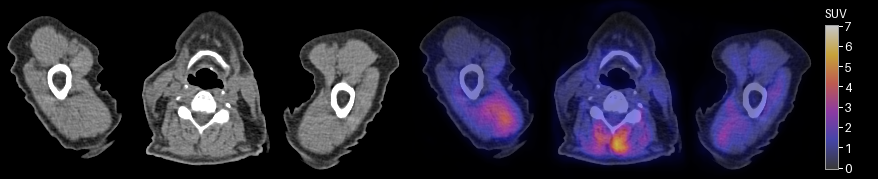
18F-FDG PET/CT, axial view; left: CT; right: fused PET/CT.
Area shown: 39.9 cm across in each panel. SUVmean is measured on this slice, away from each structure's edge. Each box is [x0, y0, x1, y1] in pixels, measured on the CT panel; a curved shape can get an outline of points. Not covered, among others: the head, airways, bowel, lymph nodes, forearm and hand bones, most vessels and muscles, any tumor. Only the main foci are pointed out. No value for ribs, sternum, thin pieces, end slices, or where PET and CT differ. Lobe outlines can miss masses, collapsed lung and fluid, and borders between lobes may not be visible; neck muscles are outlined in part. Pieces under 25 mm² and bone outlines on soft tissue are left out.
The slice passes through the middle of the neck.
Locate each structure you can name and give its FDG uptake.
| Structure | Location | Uptake |
|---|---|---|
| left humerus | [331, 82, 354, 117] | mean SUV 0.9 |
| right humerus | [48, 63, 70, 99] | mean SUV 1.0 |
| cervical vertebrae (parts of two levels) | [194, 91, 213, 110] and [179, 107, 227, 130] | - |
There is a focus of increased uptake in the middle of the neck, near the midline, next to the spine (SUV up to 5.7 here), at [180, 123, 219, 154]. Focal uptake in the right arm or shoulder, at [68, 98, 103, 133]: SUV up to 4.2 here. A focus of increased uptake lies in the left arm or shoulder, at [308, 130, 313, 140]; SUV up to 2.8 here.